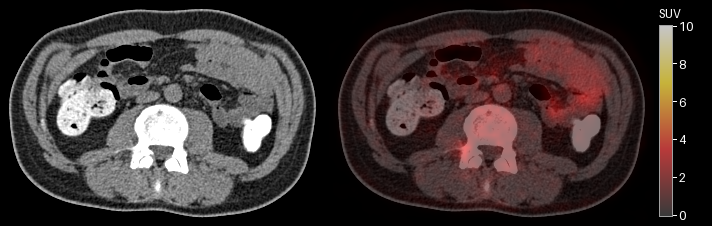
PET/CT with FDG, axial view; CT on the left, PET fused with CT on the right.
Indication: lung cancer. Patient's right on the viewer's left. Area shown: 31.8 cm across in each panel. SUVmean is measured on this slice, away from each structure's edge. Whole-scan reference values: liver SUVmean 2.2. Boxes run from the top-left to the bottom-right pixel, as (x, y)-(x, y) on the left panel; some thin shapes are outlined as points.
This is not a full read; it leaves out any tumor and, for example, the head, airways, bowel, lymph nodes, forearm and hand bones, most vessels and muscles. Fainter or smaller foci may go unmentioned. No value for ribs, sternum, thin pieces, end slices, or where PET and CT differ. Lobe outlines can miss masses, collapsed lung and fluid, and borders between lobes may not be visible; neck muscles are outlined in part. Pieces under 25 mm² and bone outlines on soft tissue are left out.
The slice passes through the abdomen.
Structures:
- Aorta: (164, 83)-(181, 102); SUVmean 1.4, below the liver
- Inferior vena cava: (136, 91)-(158, 102)
- Left deep back muscles: (165, 162)-(229, 202); SUVmean 0.6
- Right deep back muscles: (89, 159)-(152, 199); SUVmean 0.7
- Left psoas: (187, 111)-(212, 152); SUVmean 0.8
- Right psoas: (109, 110)-(137, 147); SUVmean 0.9
- Vertebrae (parts of two levels): (130, 105)-(188, 172) and (139, 157)-(151, 166) and (165, 159)-(180, 170); SUVmean 1.8